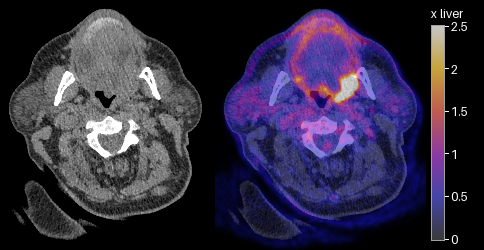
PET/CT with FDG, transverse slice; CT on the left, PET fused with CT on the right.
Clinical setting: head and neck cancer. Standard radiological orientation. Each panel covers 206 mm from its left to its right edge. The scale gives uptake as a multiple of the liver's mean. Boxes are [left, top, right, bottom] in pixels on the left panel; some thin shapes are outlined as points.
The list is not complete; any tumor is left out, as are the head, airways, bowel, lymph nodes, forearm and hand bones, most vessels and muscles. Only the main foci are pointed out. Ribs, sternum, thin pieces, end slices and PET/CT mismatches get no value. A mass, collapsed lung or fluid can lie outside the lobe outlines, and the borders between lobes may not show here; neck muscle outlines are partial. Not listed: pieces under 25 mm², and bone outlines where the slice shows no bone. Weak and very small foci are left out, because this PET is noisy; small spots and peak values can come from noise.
Level of the upper cervical spine.
Anatomy and uptake:
Cervical vertebra: [86, 117, 120, 156] and [130, 121, 138, 130] and [121, 134, 137, 151]; mean uptake 0.9 times the liver's
A focus of increased uptake lies at the level of the upper neck, left of the midline, in front of the spine, at [102, 71, 143, 104]; peak above 2.5 times the liver's mean, the top of the scale. A focus of increased uptake lies at the level of the upper neck, right of the midline, in front of the spine, at [79, 76, 87, 82]; peak uptake 2.0 times the liver's mean.